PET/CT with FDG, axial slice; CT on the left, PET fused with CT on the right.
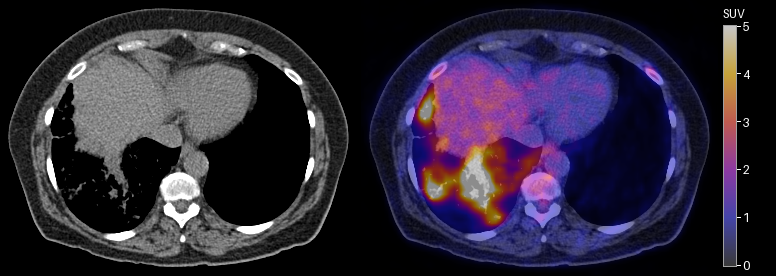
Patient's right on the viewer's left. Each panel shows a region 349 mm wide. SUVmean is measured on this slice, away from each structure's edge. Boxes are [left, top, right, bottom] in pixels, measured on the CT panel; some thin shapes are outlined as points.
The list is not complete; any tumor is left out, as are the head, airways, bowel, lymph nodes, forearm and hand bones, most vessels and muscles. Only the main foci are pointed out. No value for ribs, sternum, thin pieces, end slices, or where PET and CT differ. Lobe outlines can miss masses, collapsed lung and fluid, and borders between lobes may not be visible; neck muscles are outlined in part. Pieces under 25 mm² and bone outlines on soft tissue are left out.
Level of the lung bases and upper abdomen.
The liver is at [73, 57, 167, 156], SUVmean about 2.1. The left lower lobe is at [204, 94, 309, 224], SUVmean about 0.3, well below the liver. Right lower lobe [65, 198, 124, 232] and [53, 149, 71, 172] and [139, 199, 153, 215] and [146, 161, 156, 171] and [152, 140, 167, 151]: SUVmean about 0.9, below the liver. Left upper lobe [247, 56, 300, 99]: SUVmean about 0.4, well below the liver. The myocardium is at [187, 71, 252, 139], SUVmean about 1.2, below the liver. Left ventricle, [211, 77, 246, 119], SUVmean about 1.5, below the liver. Right ventricle [170, 64, 232, 110]: SUVmean about 1.2, below the liver. Aorta [184, 151, 209, 176]: SUVmean about 1.4, below the liver. Inferior vena cava, [151, 125, 181, 147], SUVmean about 1.4, below the liver. The left deep back muscles are at [187, 219, 233, 249], SUVmean about 0.7. The right deep back muscles are at [134, 219, 178, 250], SUVmean about 0.6. Vertebrae (parts of two levels): [165, 173, 190, 183] and [174, 194, 190, 200] and [165, 204, 173, 209] and [165, 208, 198, 226]. The right ribs are at [68, 64, 84, 79] and [45, 108, 52, 126] and [47, 159, 56, 190] and [108, 231, 135, 240]. The left ribs are at [285, 70, 301, 84] and [308, 111, 313, 127] and [304, 159, 312, 183] and [236, 222, 270, 233].
There is a focus of increased uptake in the right lung field, in or next to the right lower lobe (peak over SUV 5, where the scale ends), at [64, 174, 91, 200]. Focal uptake in the lower chest or upper abdomen, right of the midline, at [130, 213, 136, 220]: peak SUV 4.3 in this picture. Focal uptake in the right lung field, in or next to the right lower lobe, at [62, 169, 65, 176]: peak SUV 3.8 in this picture. Focal uptake in the lower chest or upper abdomen, right of the midline, at [121, 214, 127, 223]: peak SUV 3.6 in this picture. Focal uptake in the right lung field, in or next to the right lower lobe, at [133, 194, 141, 210]: peak SUV 3.3 in this picture. There is a focus of increased uptake in the lower chest or upper abdomen, near the midline (peak SUV 3.2 in this picture), at [154, 158, 174, 178].
There is also increased uptake at [94, 148, 136, 212] and [58, 96, 72, 121] (brightest of these: peak over SUV 5, where the scale ends).